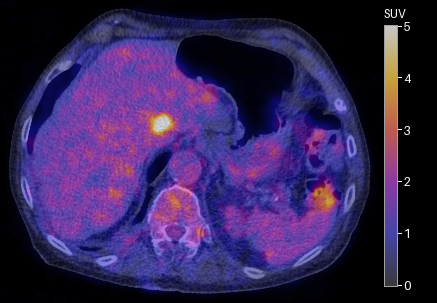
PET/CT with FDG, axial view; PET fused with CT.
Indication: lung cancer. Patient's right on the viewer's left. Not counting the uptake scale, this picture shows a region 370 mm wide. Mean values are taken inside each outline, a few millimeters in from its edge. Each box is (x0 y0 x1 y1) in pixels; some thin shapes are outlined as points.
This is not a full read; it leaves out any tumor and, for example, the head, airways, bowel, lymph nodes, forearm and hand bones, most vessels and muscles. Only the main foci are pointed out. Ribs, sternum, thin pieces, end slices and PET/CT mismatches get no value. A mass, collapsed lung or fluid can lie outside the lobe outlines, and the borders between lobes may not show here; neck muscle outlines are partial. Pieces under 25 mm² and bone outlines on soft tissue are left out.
Level of the lung bases and upper abdomen.
[{"structure": "left adrenal gland", "location": "(217 182 223 193)"}, {"structure": "left kidney", "location": "(226 206 239 235)"}, {"structure": "liver", "location": "(32 39 230 239)", "uptake": "SUVmean about 1.7"}, {"structure": "right lower lobe", "location": "outline 74,65 79,68 77,72 57,94 48,115 39,125 30,127 50,82 and (149 154 168 179) and (134 188 151 222)"}, {"structure": "pancreas", "location": "(283 189 288 195)"}, {"structure": "spleen", "location": "(243 205 336 264)", "uptake": "SUVmean about 1.8"}, {"structure": "stomach", "location": "(175 34 293 185)", "uptake": "SUVmean about 0.5"}, {"structure": "aorta", "location": "(167 151 202 184)", "uptake": "SUVmean about 1.7"}, {"structure": "inferior vena cava", "location": "(144 137 163 155)", "uptake": "SUVmean about 1.8"}, {"structure": "portal and splenic vein", "location": "(261 194 294 215)"}, {"structure": "left deep back muscles", "location": "(180 253 236 281)", "uptake": "SUVmean about 0.7"}, {"structure": "right deep back muscles", "location": "(117 248 166 276)", "uptake": "SUVmean about 0.9"}, {"structure": "vertebra", "location": "(147 185 203 256)", "uptake": "SUVmean about 2.2"}, {"structure": "right ribs", "location": "(44 60 69 84) and (21 117 31 144) and (21 177 33 209) and (47 236 71 255) and (97 256 116 265)"}, {"structure": "left ribs", "location": "(335 99 345 110) and (348 137 356 156) and (344 185 354 212) and (292 246 320 267) and (244 268 263 278)"}]
There is also increased uptake at (153 116 171 132) (peak over SUV 5, where the scale ends).